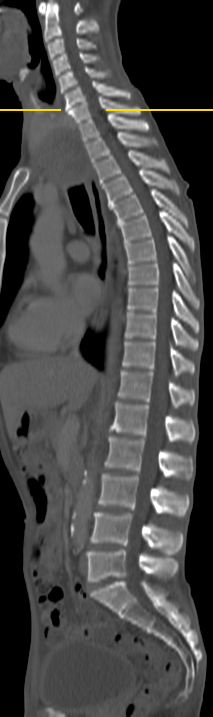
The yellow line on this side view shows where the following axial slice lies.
The line runs through the body of C7.
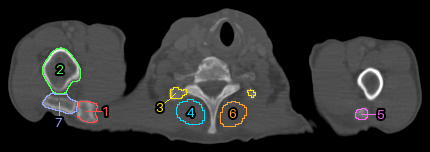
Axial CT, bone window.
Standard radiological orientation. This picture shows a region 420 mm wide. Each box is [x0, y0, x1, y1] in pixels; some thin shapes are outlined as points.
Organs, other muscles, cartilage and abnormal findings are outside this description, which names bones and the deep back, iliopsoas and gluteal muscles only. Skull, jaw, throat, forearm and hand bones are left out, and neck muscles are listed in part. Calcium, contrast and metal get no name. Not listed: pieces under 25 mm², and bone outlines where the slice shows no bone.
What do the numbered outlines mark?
1: right clavicle
2: right humerus
3: T1 vertebra
4: right deep back muscles (part)
5: left scapula
6: left deep back muscles (part)
7: right scapula
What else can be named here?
Part of C6: [203, 56, 219, 61]
C7 vertebra: outline 214,61 227,65 232,80 197,81 196,86 205,95 218,95 225,85 233,84 237,76 245,73 253,73 255,77 240,80 239,88 219,102 215,132 210,132 211,115 207,104 185,88 194,84 194,76 187,75 177,80 174,73 190,75 203,62 209,65
Left humerus: [357, 67, 383, 101]